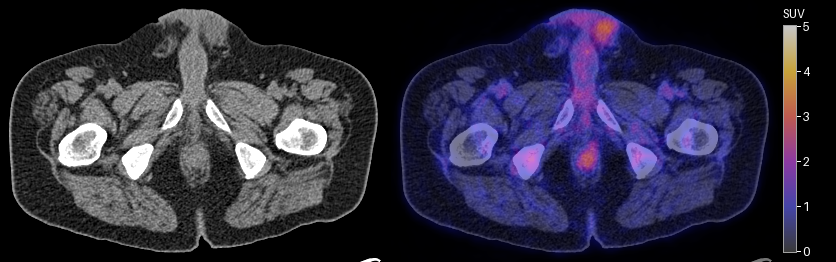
[18F]FDG PET/CT, axial view; CT on the left, PET fused with CT on the right.
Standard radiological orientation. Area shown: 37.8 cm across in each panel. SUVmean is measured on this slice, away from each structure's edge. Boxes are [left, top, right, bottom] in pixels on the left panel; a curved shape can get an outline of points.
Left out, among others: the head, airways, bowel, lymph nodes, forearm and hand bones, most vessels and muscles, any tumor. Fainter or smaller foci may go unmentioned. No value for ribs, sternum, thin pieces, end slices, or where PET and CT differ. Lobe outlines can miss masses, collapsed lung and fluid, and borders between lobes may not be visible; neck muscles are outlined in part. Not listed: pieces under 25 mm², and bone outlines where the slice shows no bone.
Pelvis.
Anatomy and uptake:
Left gluteus maximus: [228, 167, 328, 226]; SUVmean 0.6
Right gluteus maximus: [62, 175, 174, 229]; SUVmean 0.7
Left iliopsoas: [285, 105, 301, 121]
Right iliopsoas: [82, 99, 106, 121]; SUVmean 0.8
Left ischium: [235, 141, 264, 178]; SUVmean 1.4
Left inferior pubic (ischiopubic) ramus: [205, 101, 231, 135]; SUVmean 1.4
Right ischium: [122, 144, 152, 178]; SUVmean 1.7
Right inferior pubic (ischiopubic) ramus: [162, 99, 181, 129]; SUVmean 1.2
Left femur: [276, 119, 326, 155]; SUVmean 0.8
Right femur: [58, 123, 106, 165]; SUVmean 0.7